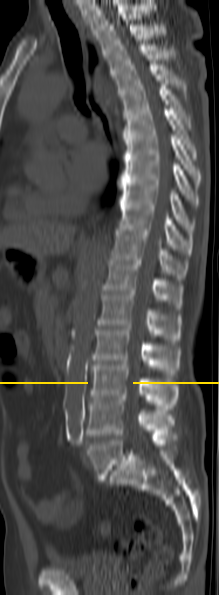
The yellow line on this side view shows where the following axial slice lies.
The line runs through the body of L3.
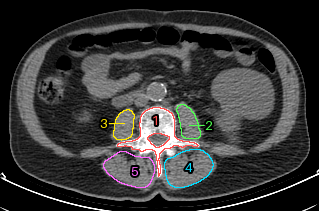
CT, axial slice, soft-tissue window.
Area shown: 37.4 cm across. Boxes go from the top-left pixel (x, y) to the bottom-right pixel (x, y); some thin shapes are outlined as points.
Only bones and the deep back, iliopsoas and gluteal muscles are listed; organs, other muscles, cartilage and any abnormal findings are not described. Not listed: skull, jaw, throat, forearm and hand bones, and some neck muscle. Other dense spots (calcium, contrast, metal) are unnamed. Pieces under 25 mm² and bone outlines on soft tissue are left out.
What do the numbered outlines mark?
1: L3 vertebra
2: left psoas
3: right psoas
4: left deep back muscles
5: right deep back muscles